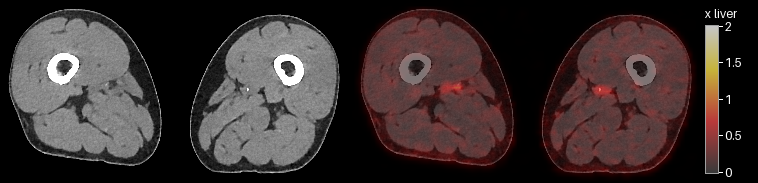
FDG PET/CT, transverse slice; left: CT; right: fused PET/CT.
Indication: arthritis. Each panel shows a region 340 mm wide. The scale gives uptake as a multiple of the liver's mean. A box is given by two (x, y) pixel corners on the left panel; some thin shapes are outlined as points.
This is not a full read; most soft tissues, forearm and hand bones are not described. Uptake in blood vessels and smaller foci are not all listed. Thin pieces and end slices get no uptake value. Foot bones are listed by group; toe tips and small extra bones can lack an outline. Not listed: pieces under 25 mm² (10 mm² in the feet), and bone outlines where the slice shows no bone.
Thigh level.
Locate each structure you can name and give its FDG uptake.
Left femur, (273, 52)-(305, 85), mean uptake 0.1 times the liver's. Right femur (48, 51)-(79, 84): mean uptake 0.1 times the liver's.